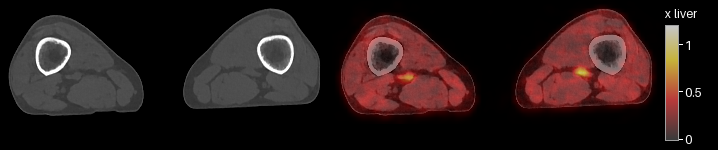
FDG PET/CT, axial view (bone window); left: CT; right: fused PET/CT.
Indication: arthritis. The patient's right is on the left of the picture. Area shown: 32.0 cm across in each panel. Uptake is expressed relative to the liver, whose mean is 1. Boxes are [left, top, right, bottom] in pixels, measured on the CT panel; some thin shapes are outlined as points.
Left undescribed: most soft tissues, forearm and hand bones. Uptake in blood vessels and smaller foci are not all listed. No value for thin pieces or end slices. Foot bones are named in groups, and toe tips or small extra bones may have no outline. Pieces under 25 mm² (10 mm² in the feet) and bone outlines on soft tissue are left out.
Thigh level.
Left femur, [257, 33, 294, 74], mean uptake 0.1 times the liver's. Right femur, [34, 35, 72, 75], mean uptake 0.1 times the liver's.